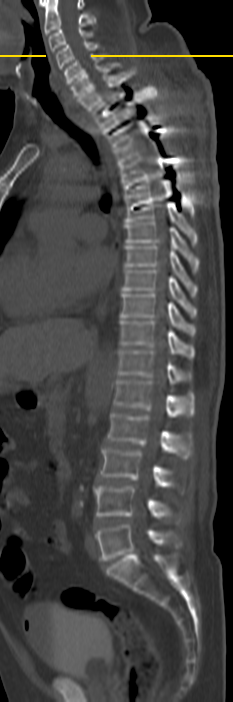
The yellow line on this side view shows where the following axial slice lies.
The line crosses the C4 vertebral body.
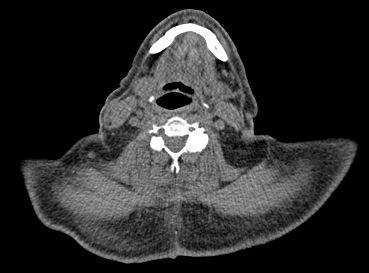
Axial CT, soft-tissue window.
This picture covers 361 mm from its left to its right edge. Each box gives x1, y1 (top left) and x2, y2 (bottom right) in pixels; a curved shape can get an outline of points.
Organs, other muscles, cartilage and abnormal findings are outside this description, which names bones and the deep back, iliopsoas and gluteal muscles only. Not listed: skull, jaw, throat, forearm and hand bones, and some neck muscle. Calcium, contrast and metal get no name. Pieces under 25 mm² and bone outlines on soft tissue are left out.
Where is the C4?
At x1=150 y1=117 x2=207 y2=151.
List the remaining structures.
Part of C5: x1=165 y1=146 x2=187 y2=171 and x1=150 y1=137 x2=163 y2=148